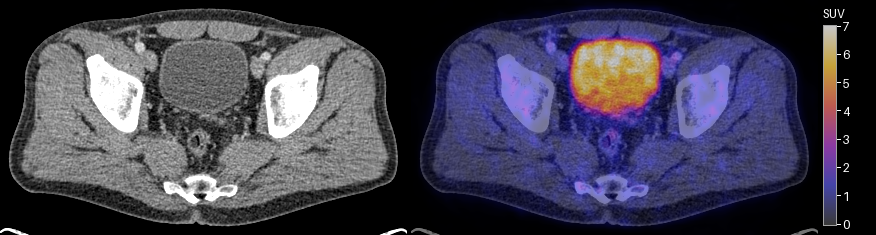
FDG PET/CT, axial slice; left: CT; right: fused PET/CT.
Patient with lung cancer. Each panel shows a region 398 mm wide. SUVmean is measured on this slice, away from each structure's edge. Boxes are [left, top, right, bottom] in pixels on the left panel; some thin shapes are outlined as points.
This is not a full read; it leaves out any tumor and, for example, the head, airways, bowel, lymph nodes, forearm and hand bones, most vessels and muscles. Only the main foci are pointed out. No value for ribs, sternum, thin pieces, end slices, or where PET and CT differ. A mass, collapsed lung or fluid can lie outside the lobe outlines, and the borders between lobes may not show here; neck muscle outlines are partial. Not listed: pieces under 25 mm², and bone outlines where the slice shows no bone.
Pelvic level.
| Structure | Location | Uptake |
|---|---|---|
| bladder | [159, 40, 247, 111] | peak above the display maximum of SUV 7 |
| left external iliac artery | [261, 51, 270, 59] | - |
| right external iliac artery | [134, 42, 144, 52] | - |
| left external iliac vein | [251, 57, 264, 76] | - |
| right external iliac vein | [142, 51, 157, 70] | - |
| left gluteus maximus | [239, 142, 383, 204] | mean SUV 0.7 |
| right gluteus maximus | [27, 126, 164, 205] | mean SUV 0.6 |
| left gluteus medius | [298, 66, 375, 150] | mean SUV 0.8 |
| right gluteus medius | [36, 63, 89, 145] | mean SUV 0.9 |
| left gluteus minimus | outline 336,63 344,66 337,104 314,130 302,133 321,101 328,74 | mean SUV 1.1 |
| right gluteus minimus | outline 68,56 76,60 84,92 110,128 91,124 71,101 64,79 64,63 | mean SUV 1.0 |
| left iliopsoas muscle | [268, 40, 330, 72] | mean SUV 0.8 |
| right iliopsoas muscle | [82, 34, 140, 73] | mean SUV 0.8 |
| left iliac bone and acetabulum | [265, 65, 318, 138] | mean SUV 1.2 |
| right iliac bone and acetabulum | [87, 54, 143, 132] | mean SUV 1.3 |
| sacrum | [164, 176, 237, 202] | mean SUV 1.2 |